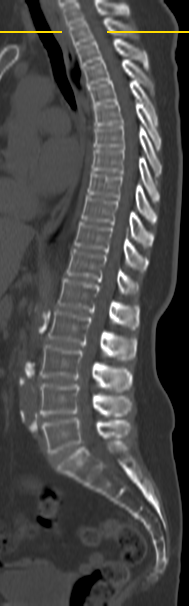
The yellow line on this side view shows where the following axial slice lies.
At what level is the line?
The line crosses the T2 vertebral body.
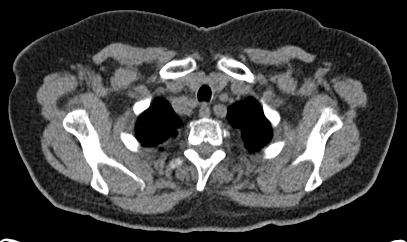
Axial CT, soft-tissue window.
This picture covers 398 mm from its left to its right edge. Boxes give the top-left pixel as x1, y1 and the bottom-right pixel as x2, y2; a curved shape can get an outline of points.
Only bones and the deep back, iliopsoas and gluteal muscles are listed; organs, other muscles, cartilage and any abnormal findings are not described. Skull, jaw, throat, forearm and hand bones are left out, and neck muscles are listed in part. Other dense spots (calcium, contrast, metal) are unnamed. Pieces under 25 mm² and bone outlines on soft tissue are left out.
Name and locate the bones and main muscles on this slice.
Labeled structures:
- T2: x1=188 y1=119 x2=221 y2=144 and outline 185,151 191,155 197,153 204,161 214,153 224,153 224,157 209,171 201,189 198,189 198,167 185,155
- Part of T3: x1=170 y1=159 x2=180 y2=164 and x1=188 y1=150 x2=195 y2=154
- Left rib 1: x1=264 y1=105 x2=278 y2=126
- Left rib 2: x1=265 y1=142 x2=283 y2=157
- Right rib 1: x1=134 y1=99 x2=149 y2=114
- Right rib 2: x1=122 y1=135 x2=138 y2=150
- Right clavicle: x1=160 y1=58 x2=194 y2=78
- Left scapula: outline 326,108 338,116 342,125 325,142 318,169 320,183 306,190 313,168 311,163 304,160 296,168 289,165 292,158 305,151 303,136
- Right scapula: outline 74,110 83,110 87,114 100,137 104,153 122,168 113,165 100,168 108,187 107,193 93,187 93,173 81,143 64,127 64,119
- Left paraspinal muscles: x1=210 y1=162 x2=243 y2=187
- Right paraspinal muscles: x1=165 y1=162 x2=197 y2=186